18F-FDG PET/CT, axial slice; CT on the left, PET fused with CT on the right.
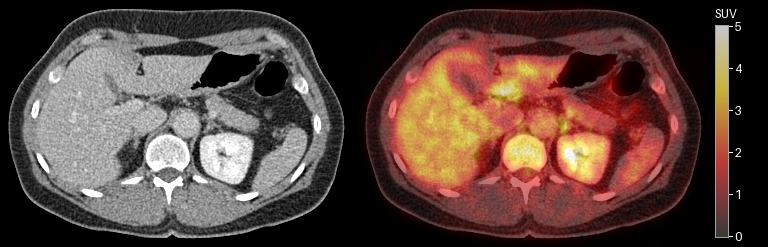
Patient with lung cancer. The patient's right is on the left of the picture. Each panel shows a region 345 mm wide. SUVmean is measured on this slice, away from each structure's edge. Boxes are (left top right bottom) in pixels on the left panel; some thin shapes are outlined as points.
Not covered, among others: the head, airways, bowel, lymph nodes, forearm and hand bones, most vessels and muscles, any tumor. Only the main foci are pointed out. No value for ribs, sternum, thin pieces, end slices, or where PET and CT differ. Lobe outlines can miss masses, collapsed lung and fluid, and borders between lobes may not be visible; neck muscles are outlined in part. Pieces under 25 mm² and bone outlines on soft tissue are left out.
Abdomen.
Left adrenal gland: (204 116 219 131). Right adrenal gland: (127 132 145 148). Gallbladder at (106 75 117 92). Left kidney (200 132 253 183): SUVmean 3.2, above the liver. The liver is at (37 47 210 186), SUVmean 2.7. Pancreas, (206 93 259 131), SUVmean 1.8, below the liver. The spleen is at (252 129 307 189), SUVmean 1.9, below the liver. The stomach is at (192 50 265 92), SUVmean 0.4, well below the liver. Aorta, (172 110 199 137), SUVmean 2.5, similar to the liver. The inferior vena cava is at (132 107 165 132), SUVmean 1.8, below the liver. Portal and splenic vein at (104 98 143 114) and (207 109 216 117). The left deep back muscles are at (174 184 239 223), SUVmean 1.0. Right deep back muscles (97 187 163 222): SUVmean 0.8. Vertebra, (146 135 188 169) and (154 178 182 202), SUVmean 3.6. Right ribs: (49 73 57 82) and (32 101 39 115) and (37 153 48 171) and (123 178 137 183) and (81 189 100 196). Left ribs at (295 81 307 91) and (315 116 319 131) and (292 164 303 180) and (193 175 206 182) and (238 192 257 199).
Increased uptake in or close to the left kidney lies at (207 148 219 166); peak above SUV 5, the top of the scale.